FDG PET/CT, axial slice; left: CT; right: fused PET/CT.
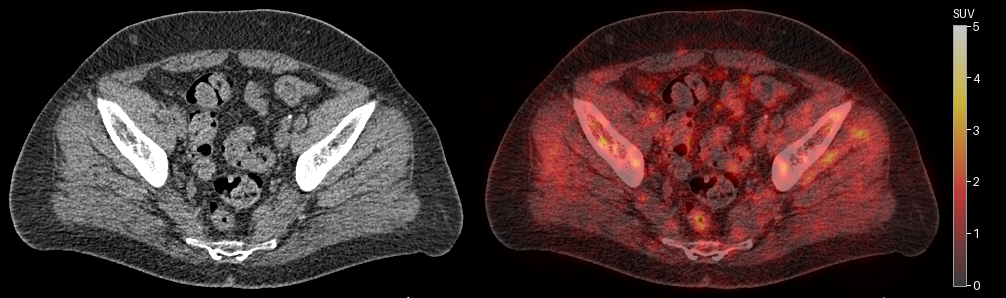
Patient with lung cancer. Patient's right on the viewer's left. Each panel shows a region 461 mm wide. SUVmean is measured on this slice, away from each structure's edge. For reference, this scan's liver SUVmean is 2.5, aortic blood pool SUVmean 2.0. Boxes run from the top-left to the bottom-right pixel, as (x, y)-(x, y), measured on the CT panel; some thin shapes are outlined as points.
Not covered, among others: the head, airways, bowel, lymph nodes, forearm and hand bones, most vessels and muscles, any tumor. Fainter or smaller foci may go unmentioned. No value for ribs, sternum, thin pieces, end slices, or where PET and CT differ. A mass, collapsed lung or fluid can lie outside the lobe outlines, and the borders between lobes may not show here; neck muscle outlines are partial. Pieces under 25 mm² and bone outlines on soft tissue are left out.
The slice passes through the pelvis.
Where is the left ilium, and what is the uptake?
Outline (370, 103) (373, 103) (372, 112) (346, 154) (312, 189) (300, 188) (296, 179) (300, 155) (330, 133) (351, 110); SUVmean about 1.5.
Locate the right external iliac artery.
At (171, 104)-(179, 115).
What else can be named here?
Left iliac artery: (280, 115)-(292, 126)
Right gluteus minimus: outline (82, 104) (95, 110) (108, 139) (133, 164) (136, 175) (120, 171) (94, 145) (77, 109); SUVmean about 1.0
Left gluteus minimus: outline (374, 113) (390, 116) (386, 131) (364, 159) (333, 179) (331, 170) (353, 148); SUVmean about 1.8
Left external iliac vein: (274, 127)-(289, 148); SUVmean about 1.4, below the liver
Right iliopsoas: (100, 83)-(173, 146); SUVmean about 1.1
Right gluteus maximus: (53, 183)-(185, 256); SUVmean about 0.8
Right external iliac vein: (176, 118)-(185, 137)
Sacrum: (186, 238)-(275, 260); SUVmean about 1.2
Right gluteus medius: (59, 112)-(116, 186); SUVmean about 1.5
Left gluteus maximus: (274, 190)-(415, 260); SUVmean about 1.0
Left gluteus medius: (320, 118)-(409, 205); SUVmean about 1.3
Left iliopsoas: (291, 89)-(364, 149); SUVmean about 1.2
Right ilium: (97, 100)-(167, 186); SUVmean about 1.7